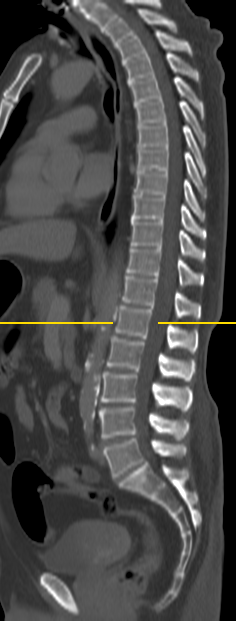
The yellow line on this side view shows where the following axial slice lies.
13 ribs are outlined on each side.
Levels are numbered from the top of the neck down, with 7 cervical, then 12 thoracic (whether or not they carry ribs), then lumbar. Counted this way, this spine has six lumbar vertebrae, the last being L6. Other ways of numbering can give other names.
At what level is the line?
The line crosses the L2 vertebral body.
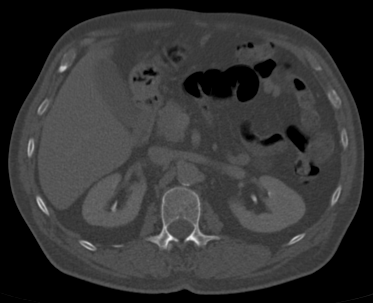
Transverse CT slice, bone window.
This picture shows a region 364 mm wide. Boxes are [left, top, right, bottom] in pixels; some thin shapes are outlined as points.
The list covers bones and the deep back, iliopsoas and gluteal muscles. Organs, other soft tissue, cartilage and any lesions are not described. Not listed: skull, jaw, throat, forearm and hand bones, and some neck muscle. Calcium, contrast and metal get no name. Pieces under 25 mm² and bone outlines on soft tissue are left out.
The L2 vertebra is at [146, 188, 219, 248]. The left 9th rib is at [328, 90, 340, 106]. Left 10th rib at [341, 129, 347, 146]. Left 11th rib: [331, 184, 341, 205]. The left 12th rib is at [288, 234, 304, 243]. Right 8th rib: [60, 63, 66, 71]. Right 9th rib at [37, 98, 49, 114]. Right 10th rib: [28, 138, 33, 156]. Right 11th rib: [36, 195, 47, 214]. Right 12th rib at [79, 240, 95, 250]. Left deep back muscles at [191, 241, 263, 277]. The right deep back muscles are at [102, 244, 176, 276]. The left psoas is at [205, 206, 220, 230]. Right psoas at [144, 204, 155, 230].